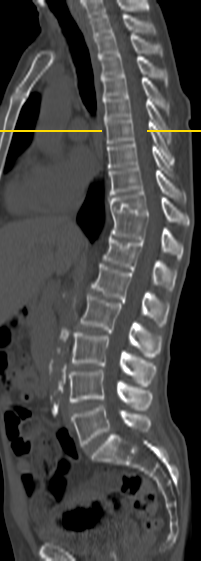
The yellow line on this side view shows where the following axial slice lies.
The line crosses the T7 vertebral body.
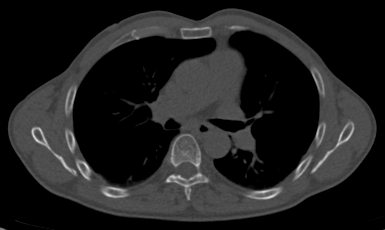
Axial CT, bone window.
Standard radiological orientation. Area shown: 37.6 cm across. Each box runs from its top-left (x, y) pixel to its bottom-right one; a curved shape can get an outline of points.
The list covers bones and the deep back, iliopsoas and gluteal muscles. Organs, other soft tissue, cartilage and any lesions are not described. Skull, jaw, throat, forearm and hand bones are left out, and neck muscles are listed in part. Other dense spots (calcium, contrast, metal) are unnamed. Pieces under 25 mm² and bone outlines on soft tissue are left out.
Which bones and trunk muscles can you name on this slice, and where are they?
Anatomy:
Part of T6: (184, 188) to (191, 198)
T7 vertebra: (170, 134) to (200, 169) and (165, 171) to (209, 187)
Left 4th rib: (312, 68) to (325, 97)
Left 5th rib: (315, 122) to (325, 147)
Left 6th rib: (293, 156) to (311, 180)
Left 7th rib: (244, 188) to (280, 198)
Right 3rd rib: (110, 31) to (135, 49)
Right 4th rib: (65, 87) to (75, 115)
Right 5th rib: (65, 130) to (75, 152)
Right 6th rib: (76, 161) to (91, 180)
Right 7th rib: (102, 187) to (129, 197)
Sternum: (179, 26) to (212, 38)
Left scapula: outline (348, 121) (351, 121) (354, 127) (350, 137) (313, 171) (318, 161) (336, 144) (340, 132)
Right scapula: outline (34, 126) (38, 126) (42, 130) (52, 150) (75, 170) (75, 174) (65, 168) (45, 146) (33, 138) (31, 130)
Left deep back muscles: (193, 187) to (231, 206)
Right deep back muscles: (149, 185) to (183, 206)